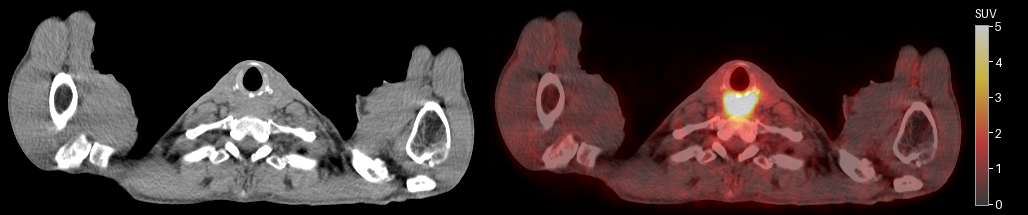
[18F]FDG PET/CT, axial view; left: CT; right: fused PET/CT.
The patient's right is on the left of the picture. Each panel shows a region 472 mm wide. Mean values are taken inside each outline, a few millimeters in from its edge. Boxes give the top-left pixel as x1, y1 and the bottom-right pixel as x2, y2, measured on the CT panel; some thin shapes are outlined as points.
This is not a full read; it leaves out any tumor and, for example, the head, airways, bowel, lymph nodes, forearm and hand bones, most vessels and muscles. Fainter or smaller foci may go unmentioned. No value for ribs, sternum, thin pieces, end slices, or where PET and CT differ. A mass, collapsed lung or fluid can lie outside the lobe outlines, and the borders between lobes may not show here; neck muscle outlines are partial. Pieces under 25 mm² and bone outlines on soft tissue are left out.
Level of the thoracic inlet.
The left thyroid lobe is at x1=270 y1=96 x2=276 y2=103. The right thyroid lobe is at x1=229 y1=93 x2=234 y2=105. The left deep back muscles are at x1=251 y1=163 x2=280 y2=190, SUVmean 0.7. Right deep back muscles, x1=211 y1=160 x2=239 y2=187, SUVmean 0.7. The left clavicle is at x1=352 y1=149 x2=388 y2=181, SUVmean 0.6. Right clavicle x1=90 y1=144 x2=114 y2=166: SUVmean 0.8. Left humerus x1=406 y1=101 x2=450 y2=166: SUVmean 0.5. Right humerus, x1=50 y1=73 x2=76 y2=131, SUVmean 0.7. Left scapula, x1=407 y1=174 x2=433 y2=192, SUVmean 0.7. The right scapula is at x1=56 y1=133 x2=90 y2=168, SUVmean 0.9. The vertebrae (parts of two levels) are at x1=231 y1=117 x2=268 y2=141 and x1=226 y1=142 x2=236 y2=149 and x1=251 y1=147 x2=271 y2=161 and x1=258 y1=147 x2=268 y2=150 and x1=228 y1=148 x2=245 y2=164 and x1=209 y1=150 x2=228 y2=162 and x1=268 y1=156 x2=283 y2=169, SUVmean 1.8. Right ribs: x1=186 y1=118 x2=231 y2=138 and x1=184 y1=147 x2=215 y2=161. Left ribs at x1=268 y1=122 x2=314 y2=141 and x1=284 y1=154 x2=314 y2=167.
There is a focus of increased uptake in the lower neck, near the midline, next to the spine (peak above SUV 5, the top of the scale), at x1=236 y1=91 x2=271 y2=118.